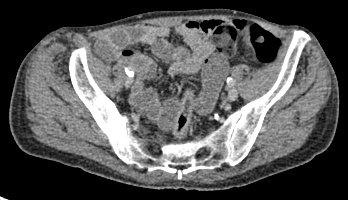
Transverse CT slice, soft-tissue window.
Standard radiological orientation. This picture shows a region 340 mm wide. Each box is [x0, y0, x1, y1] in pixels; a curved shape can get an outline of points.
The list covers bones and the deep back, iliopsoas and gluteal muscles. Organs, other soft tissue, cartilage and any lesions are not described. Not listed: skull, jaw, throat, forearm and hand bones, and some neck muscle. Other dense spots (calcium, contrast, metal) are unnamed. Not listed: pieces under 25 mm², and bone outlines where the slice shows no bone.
Pelvic level.
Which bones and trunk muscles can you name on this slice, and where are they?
[{"structure": "left ilium", "location": "outline 296,30 306,33 309,40 298,56 292,80 264,113 247,154 240,162 231,165 228,162 230,139 238,113 275,83"}, {"structure": "right ilium", "location": "outline 77,49 84,50 90,75 124,119 127,146 123,158 116,154 110,139 74,89 70,58"}, {"structure": "sacrum", "location": "outline 231,115 237,116 237,120 229,136 229,158 218,166 182,172 179,177 178,170 181,172 187,168 184,163 174,165 175,172 170,172 161,168 148,171 146,166 131,162 127,149 131,136 145,155 160,159 164,152 162,147 203,141 220,129"}, {"structure": "left deep back muscles", "location": "[191, 172, 210, 180]"}, {"structure": "right deep back muscles", "location": "[151, 170, 172, 178]"}, {"structure": "left gluteus maximus", "location": "outline 304,124 309,124 310,131 300,145 260,165 241,169 258,150 281,141"}, {"structure": "right gluteus maximus", "location": "outline 33,115 70,138 120,159 140,175 131,177 92,158 48,145 31,129"}, {"structure": "left gluteus medius", "location": "outline 315,61 323,64 327,75 327,91 321,105 280,134 259,142 271,118 310,91 315,83"}, {"structure": "right gluteus medius", "location": "outline 37,53 46,53 50,91 100,135 98,140 47,123 31,109 28,79 31,61"}, {"structure": "left gluteus minimus", "location": "outline 305,47 309,47 312,58 309,83 294,100 273,111 273,104 295,80"}, {"structure": "right gluteus minimus", "location": "outline 54,49 63,50 67,80 90,118 74,111 54,88"}, {"structure": "left iliopsoas", "location": "outline 287,38 290,43 274,83 260,97 248,100 234,83 231,74 234,67 260,69 275,58"}, {"structure": "right iliopsoas", "location": "outline 74,36 86,39 97,58 120,70 121,83 115,91 110,94 102,91 91,74 85,50 74,43"}]